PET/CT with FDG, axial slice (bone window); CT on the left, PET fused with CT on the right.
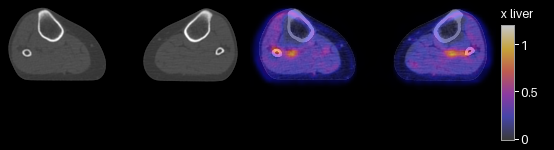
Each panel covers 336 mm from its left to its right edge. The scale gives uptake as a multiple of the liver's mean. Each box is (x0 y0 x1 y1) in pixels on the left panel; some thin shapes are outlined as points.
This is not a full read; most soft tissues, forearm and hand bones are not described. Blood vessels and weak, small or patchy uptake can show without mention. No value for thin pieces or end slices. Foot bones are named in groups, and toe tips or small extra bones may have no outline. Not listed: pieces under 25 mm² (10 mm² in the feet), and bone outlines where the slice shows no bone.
Lower legs.
Left fibula at (215 47 223 54). Right fibula: (22 49 31 56). The left tibia is at (184 10 212 42), mean uptake 0.1 times the liver's. Right tibia (37 9 63 42): mean uptake 0.2 times the liver's.